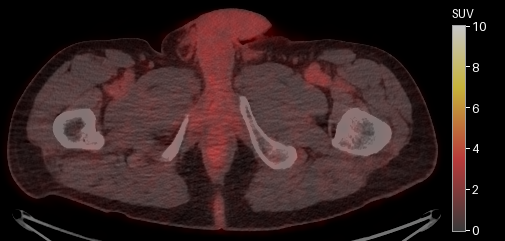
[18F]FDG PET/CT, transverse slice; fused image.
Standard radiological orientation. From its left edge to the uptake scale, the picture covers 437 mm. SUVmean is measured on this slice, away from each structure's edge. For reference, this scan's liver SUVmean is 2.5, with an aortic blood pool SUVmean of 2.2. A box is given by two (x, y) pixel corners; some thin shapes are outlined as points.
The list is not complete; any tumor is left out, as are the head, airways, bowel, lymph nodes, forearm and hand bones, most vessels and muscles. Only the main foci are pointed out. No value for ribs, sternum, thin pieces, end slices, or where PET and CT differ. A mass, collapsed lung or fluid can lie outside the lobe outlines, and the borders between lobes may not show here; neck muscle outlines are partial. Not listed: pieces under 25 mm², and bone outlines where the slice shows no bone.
Pelvis.
Left gluteus maximus (249, 159)-(370, 210): SUVmean 0.7. Right gluteus maximus (53, 158)-(186, 205): SUVmean 0.7. Left iliopsoas (333, 85)-(351, 109): SUVmean 0.8. Left inferior pubic (ischiopubic) ramus and ischium, outline (240, 96) (246, 99) (256, 124) (270, 139) (294, 149) (296, 157) (289, 167) (274, 169) (259, 156) (239, 109), SUVmean 0.8. Right inferior pubic (ischiopubic) ramus and ischium: outline (186, 118) (187, 122) (179, 148) (170, 160) (166, 160) (163, 154) (174, 140). Left femur, (332, 108)-(391, 155), SUVmean 0.6. The right femur is at (52, 108)-(103, 149), SUVmean 0.5.